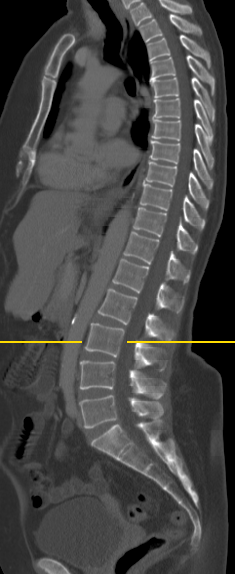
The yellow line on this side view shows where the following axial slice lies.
The slice is at L3.
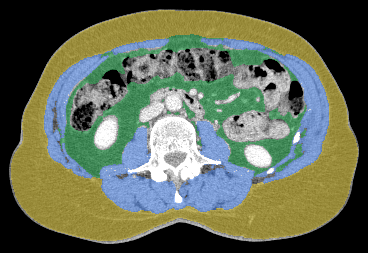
CT, axial slice, soft-tissue window, with three tissues tinted.
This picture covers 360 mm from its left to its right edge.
Body composition at L3:
Green: visceral fat, 95 cm²
Yellow: subcutaneous fat, 246 cm²
Blue: skeletal muscle, 124 cm²